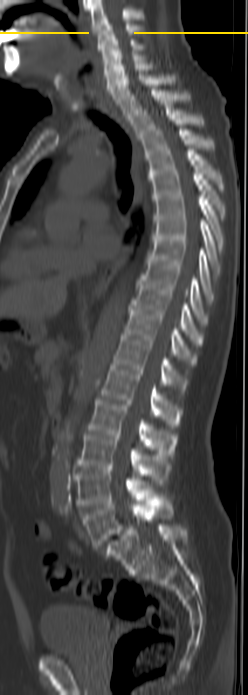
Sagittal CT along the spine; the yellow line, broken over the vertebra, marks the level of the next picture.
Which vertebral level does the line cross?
The line runs through the body of C3.
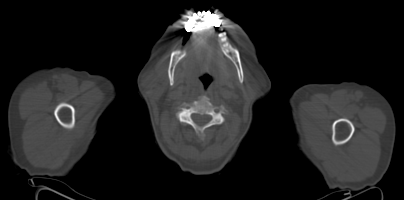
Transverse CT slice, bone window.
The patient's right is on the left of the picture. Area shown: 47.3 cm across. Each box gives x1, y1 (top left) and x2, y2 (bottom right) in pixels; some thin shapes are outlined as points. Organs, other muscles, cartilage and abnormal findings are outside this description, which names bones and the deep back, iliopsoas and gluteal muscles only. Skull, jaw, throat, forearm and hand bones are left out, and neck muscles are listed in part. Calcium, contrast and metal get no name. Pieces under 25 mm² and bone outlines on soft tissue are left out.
The part of C2 is at x1=200 y1=96 x2=207 y2=100. C3 at x1=176 y1=100 x2=227 y2=139. The left humerus is at x1=332 y1=117 x2=354 y2=145. Right humerus at x1=54 y1=102 x2=75 y2=129.